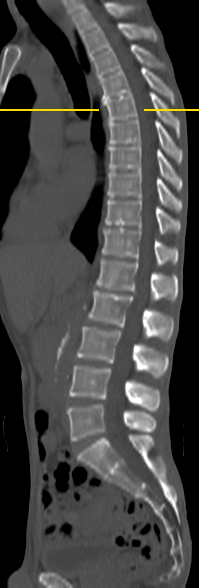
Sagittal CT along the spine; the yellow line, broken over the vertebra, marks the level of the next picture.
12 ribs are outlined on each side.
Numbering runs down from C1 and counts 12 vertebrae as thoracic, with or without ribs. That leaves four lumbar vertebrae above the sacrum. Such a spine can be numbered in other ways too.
The line crosses the T6 vertebral body.
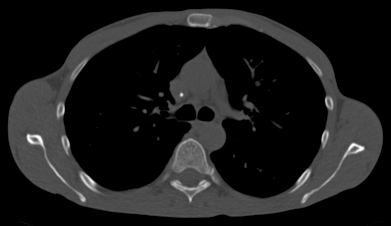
Transverse CT slice, bone window.
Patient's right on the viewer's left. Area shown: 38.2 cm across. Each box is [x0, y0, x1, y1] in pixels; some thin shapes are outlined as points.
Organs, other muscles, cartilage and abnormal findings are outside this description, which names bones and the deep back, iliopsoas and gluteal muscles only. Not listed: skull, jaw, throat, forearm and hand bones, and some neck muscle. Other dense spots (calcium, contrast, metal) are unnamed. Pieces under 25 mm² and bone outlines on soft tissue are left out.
Anatomy:
- T6 vertebra: [172, 137, 209, 173] and [170, 181, 209, 200]
- Left 3rd rib: [307, 59, 322, 76]
- Left 4th rib: [326, 96, 333, 109]
- Left 5th rib: [321, 131, 328, 147]
- Left 6th rib: [289, 170, 309, 192]
- Left 7th rib: [209, 175, 219, 183]
- Right 3rd rib: [70, 59, 86, 80]
- Right 4th rib: [56, 102, 63, 118]
- Right 5th rib: [61, 136, 69, 155]
- Right 6th rib: [80, 171, 102, 193]
- Right 7th rib: [162, 171, 170, 179]
- Sternum: [187, 13, 213, 26]
- Left scapula: outline 353,142 363,146 363,150 346,156 335,174 304,202 301,202 307,192 318,187 334,172 348,146
- Right scapula: outline 27,134 41,136 48,160 58,173 84,196 84,201 53,171 45,158 43,149 37,144 28,142
- Left deep back muscles: [195, 190, 231, 210]
- Right deep back muscles: [149, 188, 185, 209]